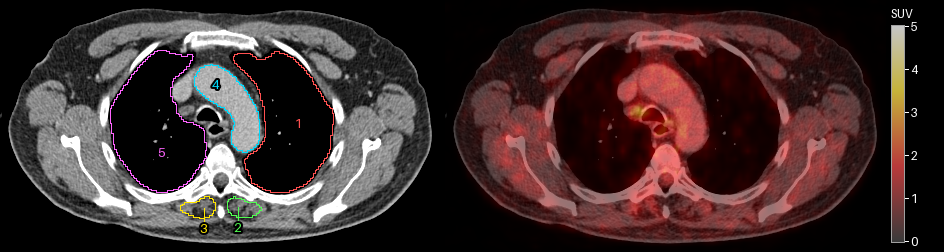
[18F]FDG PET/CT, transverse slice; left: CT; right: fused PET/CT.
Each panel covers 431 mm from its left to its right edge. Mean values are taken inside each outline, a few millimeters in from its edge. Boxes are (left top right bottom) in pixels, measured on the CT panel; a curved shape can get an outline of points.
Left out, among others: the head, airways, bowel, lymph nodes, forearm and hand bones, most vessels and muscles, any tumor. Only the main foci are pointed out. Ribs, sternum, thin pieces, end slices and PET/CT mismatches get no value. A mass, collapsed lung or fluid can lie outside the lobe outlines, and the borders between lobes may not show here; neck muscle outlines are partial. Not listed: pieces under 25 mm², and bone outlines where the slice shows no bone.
Thoracic level.
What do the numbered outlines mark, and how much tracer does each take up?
1: upper lobe of the left lung, mean SUV 0.3
2: left paraspinal muscles, mean SUV 0.8
3: right paraspinal muscles, mean SUV 1.3
4: aorta, mean SUV 1.6
5: upper lobe of the right lung, mean SUV 0.4
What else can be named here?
Left scapula: outline 366,139 379,139 380,144 367,153 361,172 343,194 345,207 314,220 314,211 332,201 359,170 363,159 362,144; mean SUV 0.8
Right scapula: outline 63,135 79,139 84,168 107,193 129,203 129,214 121,207 96,202 97,189 81,168 75,151 63,145; mean SUV 0.9
Sternum: (194 30 252 49)
Vertebrae (parts of two levels): (206 146 234 168) and outline 215,170 220,170 211,176 211,184 216,190 216,194 208,192 200,195 196,200 186,200 194,190 199,189 208,181 211,172 and (223 170 253 200) and (218 205 222 217)
Right ribs: (130 44 156 70) and (100 97 109 126) and (102 144 115 169) and outline 203,168 207,172 206,178 183,198 150,203 140,200 127,187 129,185 154,194 173,193 195,180
Left ribs: (273 41 310 72) and (333 101 343 124) and (330 142 341 166) and outline 237,168 248,183 264,193 284,196 321,184 304,200 277,203 255,196 239,185 234,177